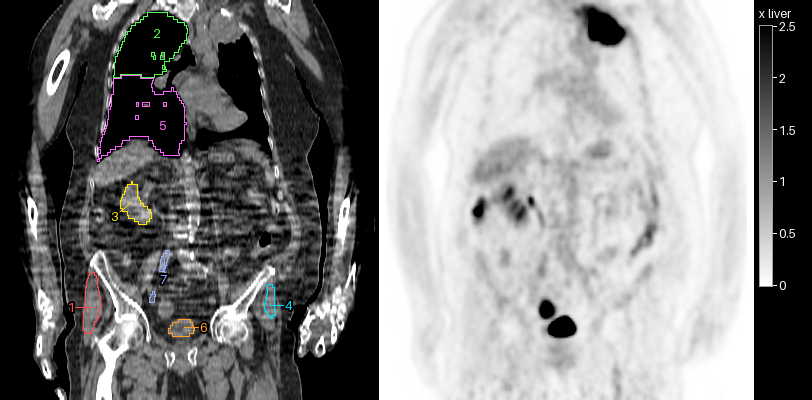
FDG PET/CT, coronal slice; CT on the left, PET in inverted gray scale on the right.
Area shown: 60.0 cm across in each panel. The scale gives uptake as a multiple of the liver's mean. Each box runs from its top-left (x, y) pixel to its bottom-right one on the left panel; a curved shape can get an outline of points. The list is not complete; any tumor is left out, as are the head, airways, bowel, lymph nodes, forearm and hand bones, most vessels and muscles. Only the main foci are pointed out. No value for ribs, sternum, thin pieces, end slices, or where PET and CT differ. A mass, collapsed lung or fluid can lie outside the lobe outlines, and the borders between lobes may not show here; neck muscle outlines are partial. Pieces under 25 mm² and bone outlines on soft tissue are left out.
The plane lies in the middle of the trunk.
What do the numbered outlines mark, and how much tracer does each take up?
1: right gluteus medius, mean uptake 0.4 times the liver's
2: right upper lobe, mean uptake 0.2 times the liver's
3: right kidney, mean uptake 1.7 times the liver's
4: left gluteus medius, mean uptake 0.3 times the liver's
5: right lower lobe, mean uptake 0.3 times the liver's
6: urinary bladder, peak above 2.5 times the liver's mean, the top of the scale
7: right iliac vein
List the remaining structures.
Right adrenal gland: (155, 156) to (159, 161) and (163, 162) to (167, 165)
Liver: (94, 141) to (153, 183); here 1.0 times the whole liver's mean
Left lower lobe: outline (238, 103) (243, 103) (244, 106) (247, 106) (248, 103) (254, 103) (263, 112) (263, 118) (267, 125) (266, 140) (270, 155) (266, 149) (262, 149) (264, 144) (260, 143) (259, 140) (252, 140) (251, 136) (228, 136) (227, 140) (212, 140) (203, 149) (198, 146) (198, 131) (214, 131) (215, 134) (224, 134) (225, 131) (236, 131) (245, 122) (250, 121) (248, 112) (241, 108); mean uptake 0.2 times the liver's
Right middle lobe: (152, 84) to (159, 93)
Left upper lobe: (218, 41) to (260, 108); mean uptake 0.2 times the liver's
Spleen: outline (242, 141) (254, 141) (261, 155) (267, 159) (274, 175) (274, 183) (268, 183) (264, 169) (259, 165) (258, 161) (255, 161) (254, 158) (247, 158) (237, 149) (237, 147) (243, 146)
Stomach: (208, 150) to (233, 161); mean uptake 1.0 times the liver's
Myocardium: (211, 100) to (247, 133)
Left atrium: (180, 78) to (221, 115); mean uptake 0.8 times the liver's
Left ventricle: (213, 103) to (235, 124); mean uptake 0.8 times the liver's
Aorta: (180, 147) to (200, 221) and (194, 31) to (210, 49) and (191, 228) to (193, 233); mean uptake 0.9 times the liver's
Left iliac artery: outline (191, 250) (195, 253) (195, 258) (200, 262) (200, 265) (203, 266) (204, 269) (214, 269) (215, 274) (201, 274) (200, 271) (196, 271) (195, 268) (192, 268) (190, 261)
Right iliac artery: (148, 284) to (151, 293)
Left iliac vein: (179, 256) to (191, 268) and (209, 294) to (215, 305)
Inferior vena cava: (187, 112) to (194, 121) and (168, 212) to (176, 218)
Portal and splenic vein: (227, 172) to (233, 174)
Pulmonary artery: (204, 56) to (216, 68) and (180, 75) to (183, 77); mean uptake 0.8 times the liver's
Left gluteus minimus: (253, 287) to (265, 321); mean uptake 0.3 times the liver's
Right gluteus minimus: (97, 281) to (113, 330); mean uptake 0.4 times the liver's
Left iliopsoas: (216, 272) to (259, 305) and (242, 334) to (254, 358); mean uptake 0.3 times the liver's
Right iliopsoas: outline (149, 256) (157, 256) (153, 274) (142, 291) (140, 302) (133, 302) (111, 280) (112, 272) (125, 284) (137, 284) (142, 266) and (116, 359) to (118, 365); mean uptake 0.5 times the liver's
Left ilium and acetabulum: outline (266, 266) (271, 266) (274, 269) (274, 274) (267, 277) (258, 287) (254, 299) (247, 306) (245, 318) (230, 318) (223, 327) (217, 328) (217, 336) (212, 336) (210, 322) (217, 309) (220, 309) (221, 306) (233, 306) (243, 294) (247, 293) (249, 287) (252, 286); mean uptake 0.5 times the liver's
Left pubic bone: (187, 347) to (196, 365)
Right ilium and acetabulum: outline (95, 253) (103, 253) (107, 274) (115, 286) (118, 287) (118, 290) (125, 294) (129, 300) (132, 300) (133, 303) (137, 303) (139, 308) (142, 309) (143, 315) (148, 322) (150, 340) (146, 340) (145, 331) (141, 330) (140, 327) (136, 327) (135, 324) (119, 324) (116, 321) (116, 306) (110, 291) (95, 269) (90, 268) (91, 259); mean uptake 0.6 times the liver's
Right pubic bone: (165, 350) to (174, 368)
Left femur: (220, 319) to (247, 343); mean uptake 0.2 times the liver's
Right femur: (92, 322) to (142, 399); mean uptake 0.3 times the liver's
Left humerus: (269, 0) to (291, 11)
Right humerus: (46, 50) to (69, 96); mean uptake 0.2 times the liver's
Right scapula: (93, 0) to (131, 18); mean uptake 0.6 times the liver's
Vertebrae (parts of two levels): (161, 0) to (175, 5) and (175, 3) to (194, 21) and (177, 234) to (186, 236); mean uptake 0.6 times the liver's
Right ribs: (152, 0) to (169, 8) and (132, 16) to (138, 21) and (120, 31) to (125, 40) and (114, 47) to (118, 52) and (109, 62) to (113, 71) and (108, 78) to (111, 86) and (106, 97) to (110, 105) and (101, 122) to (104, 133) and (94, 147) to (97, 155) and (90, 178) to (93, 186)
Left ribs: (221, 9) to (230, 18) and (240, 22) to (247, 30) and (254, 53) to (260, 61) and (259, 69) to (263, 77) and (261, 87) to (264, 96) and (264, 109) to (269, 124) and (268, 137) to (272, 149) and (275, 166) to (278, 177)
On PET there is increased uptake at (126, 187) to (132, 199), (138, 209) to (144, 218) and (150, 197) to (154, 202), in or next to the right kidney (brightest of these: peak above 2.5 times the liver's mean, the top of the scale).
Increased uptake in the chest, left of the midline, next to the left upper lobe and the aorta covers (195, 3) to (247, 46) (peak above 2.5 times the liver's mean, the top of the scale).
Further areas of uptake in the abdomen or pelvis: (160, 300) to (175, 318) and (94, 200) to (104, 218); highest among them: peak above 2.5 times the liver's mean, the top of the scale.